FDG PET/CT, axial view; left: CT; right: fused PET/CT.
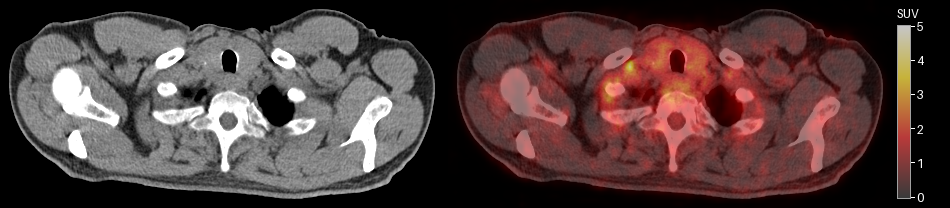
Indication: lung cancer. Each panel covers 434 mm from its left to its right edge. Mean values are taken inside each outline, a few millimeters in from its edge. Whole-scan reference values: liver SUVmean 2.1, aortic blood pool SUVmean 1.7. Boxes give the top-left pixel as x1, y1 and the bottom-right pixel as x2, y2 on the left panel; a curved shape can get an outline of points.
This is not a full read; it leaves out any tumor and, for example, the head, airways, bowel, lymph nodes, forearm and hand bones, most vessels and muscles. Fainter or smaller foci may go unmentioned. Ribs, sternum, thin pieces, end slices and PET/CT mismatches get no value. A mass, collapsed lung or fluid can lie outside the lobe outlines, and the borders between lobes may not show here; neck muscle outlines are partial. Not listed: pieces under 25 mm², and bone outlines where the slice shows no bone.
The slice passes through the thoracic inlet.
The left upper lobe is at x1=259 y1=90 x2=291 y2=123. Left thyroid lobe x1=232 y1=43 x2=258 y2=78: SUVmean 2.1, similar to the liver. Right thyroid lobe x1=207 y1=43 x2=231 y2=71: SUVmean 2.2, similar to the liver. The left deep back muscles are at x1=232 y1=137 x2=267 y2=169, SUVmean 0.8. The right deep back muscles are at x1=182 y1=131 x2=218 y2=161, SUVmean 0.8. The left clavicle is at x1=272 y1=49 x2=295 y2=69, SUVmean 1.1. Right clavicle x1=154 y1=48 x2=182 y2=70: SUVmean 0.8. Right humerus x1=51 y1=67 x2=85 y2=108: SUVmean 0.8. Left scapula, x1=347 y1=96 x2=391 y2=171, SUVmean 1.2. Right scapula x1=64 y1=86 x2=118 y2=125 and x1=67 y1=130 x2=86 y2=157: SUVmean 1.0. Vertebrae (parts of two levels) x1=210 y1=91 x2=249 y2=110 and outline 210,110 221,111 218,124 222,130 231,131 238,124 235,111 244,111 247,123 264,131 264,136 241,133 232,140 226,151 226,170 222,170 221,142 216,131 188,126: SUVmean 1.8. The right ribs are at x1=158 y1=84 x2=177 y2=95 and x1=155 y1=108 x2=203 y2=124. The left ribs are at x1=288 y1=90 x2=304 y2=101 and x1=249 y1=105 x2=269 y2=128 and x1=285 y1=119 x2=314 y2=133.
There is a focus of increased uptake in the lower neck or upper chest, right of the midline, next to the right clavicle (peak SUV 4.1 in this picture), at x1=178 y1=61 x2=185 y2=72.